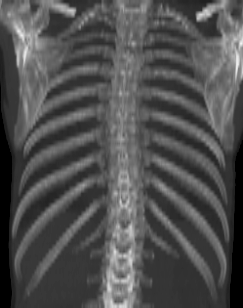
Thick-slab coronal CT projection of the posterior ribs.
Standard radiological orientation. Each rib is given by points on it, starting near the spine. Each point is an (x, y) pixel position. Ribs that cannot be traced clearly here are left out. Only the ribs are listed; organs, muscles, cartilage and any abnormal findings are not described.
Right 1st rib: (82, 16)
Left 1st rib: (161, 12) (181, 19)
Right 2nd rib: (59, 38)
Left 2nd rib: (160, 24) (180, 28) (200, 38)
Right 3rd rib: (101, 32) (79, 39)
Left 3rd rib: (159, 37) (179, 41)
Right 4th rib: (99, 49) (78, 54)
Left 4th rib: (157, 53) (177, 56)
Right 5th rib: (97, 68) (76, 72) (54, 83)
Left 5th rib: (155, 72) (176, 74) (195, 86)
Right 6th rib: (95, 89) (73, 95) (52, 104)
Left 6th rib: (153, 90) (173, 98) (193, 107)
Right 7th rib: (93, 110) (72, 118) (51, 126)
Left 7th rib: (151, 114) (172, 121) (193, 130)
Right 8th rib: (93, 133) (72, 143) (52, 152)
Left 8th rib: (151, 133) (172, 144) (193, 154)
Right 9th rib: (94, 155) (74, 168) (53, 180)
Left 9th rib: (152, 156) (174, 170) (195, 186)
Right 10th rib: (95, 178) (75, 193) (54, 210)
Left 10th rib: (153, 180) (175, 199) (196, 218)
Right 11th rib: (96, 204) (74, 227) (52, 255)
Left 11th rib: (154, 208) (174, 231) (193, 255)
Right 12th rib: (95, 235) (74, 251)
Left 12th rib: (154, 237) (173, 252)